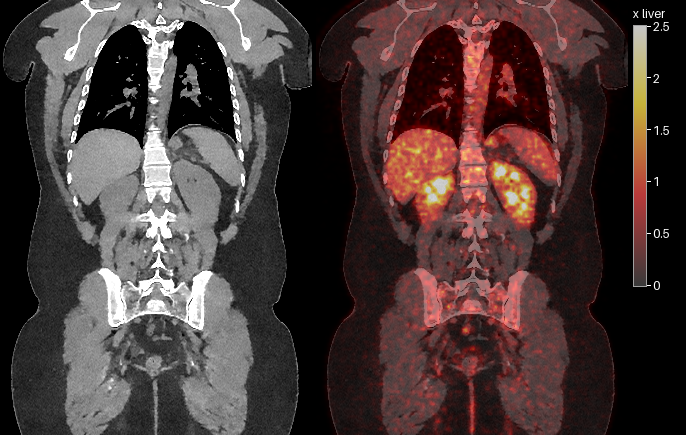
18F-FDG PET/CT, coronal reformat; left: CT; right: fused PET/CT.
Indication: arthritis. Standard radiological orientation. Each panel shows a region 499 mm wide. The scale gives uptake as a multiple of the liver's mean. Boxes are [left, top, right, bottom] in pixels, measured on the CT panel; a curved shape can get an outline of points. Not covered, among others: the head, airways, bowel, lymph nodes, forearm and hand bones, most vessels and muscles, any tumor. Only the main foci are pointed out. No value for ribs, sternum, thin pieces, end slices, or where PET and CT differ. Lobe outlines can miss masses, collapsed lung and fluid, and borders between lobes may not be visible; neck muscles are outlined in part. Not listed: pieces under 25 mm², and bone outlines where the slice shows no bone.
The plane lies in the back part of the trunk.
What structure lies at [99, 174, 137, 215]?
Right kidney, about 2.0 x liver.
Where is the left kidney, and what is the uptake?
At [174, 159, 220, 223]; about 1.7 x liver.
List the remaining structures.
Right ribs: [130, 21, 142, 28] and [143, 36, 149, 44] and [96, 39, 106, 54] and [86, 66, 92, 79] and [82, 85, 88, 95] and [77, 100, 84, 109] and [74, 114, 79, 124] and [71, 131, 76, 141] and [68, 150, 71, 160] and [68, 172, 70, 183] and [73, 196, 76, 205]
Upper lobe of the right lung: [90, 24, 145, 88]; about 0.2 x liver
Right iliac bone: [97, 267, 122, 326]; about 0.6 x liver
Right gluteus maximus: [65, 307, 126, 434]; about 0.2 x liver
Upper lobe of the left lung: [173, 20, 230, 96]; about 0.2 x liver
Right scapula: outline 81,0 88,0 88,4 93,9 102,9 94,11 83,24 78,34 76,49 71,58 67,59 65,58 67,47 77,41 79,27 90,15 89,10 and [104, 2, 118, 8]; about 0.4 x liver
Left paraspinal muscles: [164, 236, 198, 275] and [162, 0, 179, 20]; about 0.2 x liver
Left iliac bone: [188, 269, 212, 329]; about 0.7 x liver
Left ribs: [176, 22, 182, 29] and [169, 40, 172, 46] and [218, 42, 225, 55] and [227, 66, 231, 78] and [230, 84, 234, 95] and [232, 100, 237, 108] and [233, 112, 238, 123] and [235, 129, 240, 141] and [238, 150, 242, 160] and [241, 174, 243, 185] and [235, 200, 238, 210]
Pulmonary artery: [188, 70, 196, 80]
Right psoas muscle: [136, 191, 143, 209]
Sacrum: [119, 280, 168, 321] and [161, 281, 192, 321]; about 0.6 x liver
Right gluteus medius: [80, 271, 107, 328]; about 0.3 x liver
Vertebrae (parts of 15 levels): [158, 1, 160, 6] and [155, 14, 165, 23] and [141, 19, 159, 33] and [161, 19, 178, 30] and [147, 32, 168, 55] and [147, 54, 165, 69] and [147, 69, 162, 83] and [149, 85, 157, 86] and [145, 131, 160, 146] and [143, 146, 168, 163] and [143, 165, 171, 184] and [145, 186, 170, 201] and [138, 209, 174, 236] and [146, 227, 150, 235] and [166, 227, 171, 236] and [183, 234, 188, 238] and [152, 235, 165, 251] and [169, 249, 172, 251] and [151, 252, 165, 266] and outline 156,269 158,270 158,274 161,279 170,279 168,285 163,285 162,281 156,279 152,280 148,285 143,285 141,280 150,279 154,275; about 0.9 x liver
Left gluteus maximus: [185, 311, 249, 434]; about 0.2 x liver
Liver: [71, 129, 139, 204]; mean uptake on this slice 1.1 times the whole liver's mean
Lower lobe of the right lung: [76, 57, 146, 145]; about 0.3 x liver
Right ischium: [107, 385, 111, 388]
Spleen: [182, 125, 239, 184]; about 0.8 x liver
Stomach with its contents: [169, 136, 182, 148]
Aorta: [156, 54, 177, 128]; about 0.9 x liver
Left gluteus medius: [204, 276, 231, 325]; about 0.2 x liver
Lower lobe of the left lung: [168, 56, 235, 139] and [187, 84, 191, 90]; about 0.2 x liver
Right paraspinal muscles: [117, 236, 153, 280] and [138, 1, 156, 24]; about 0.2 x liver
Left scapula: outline 200,0 207,0 208,1 212,1 213,2 215,2 216,4 217,4 218,2 219,2 219,3 222,5 229,5 231,3 231,2 235,0 239,0 237,2 237,4 235,5 235,8 234,9 234,11 235,12 235,15 238,17 238,19 240,22 240,26 242,27 242,33 244,35 246,35 249,37 249,46 247,49 246,49 243,45 243,39 241,38 241,31 240,30 240,26 238,23 238,20 236,19 236,16 234,15 233,12 231,11 228,8 226,8 226,7 223,5 218,5 217,4 214,4 213,3 211,3 210,1 203,1 202,0
Left psoas muscle: [172, 195, 180, 206]
On PET there is increased uptake at [179, 165, 189, 176], [189, 191, 201, 204] and [205, 186, 212, 198], in or next to the left kidney (brightest of these: peak above the display maximum of 2.5 x liver). Increased uptake in or close to the right kidney lies at [108, 186, 122, 201] and [116, 177, 131, 194]; highest among them: peak above the display maximum of 2.5 x liver.